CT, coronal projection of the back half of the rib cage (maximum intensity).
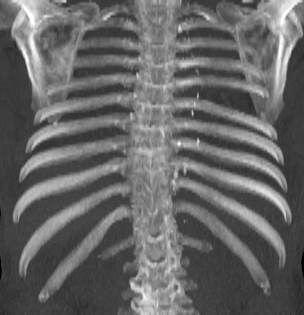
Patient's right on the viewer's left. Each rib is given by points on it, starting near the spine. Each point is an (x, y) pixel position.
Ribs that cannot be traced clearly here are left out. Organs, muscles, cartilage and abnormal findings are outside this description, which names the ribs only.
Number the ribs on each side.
Right 1st rib: (128, 10) (108, 11)
Right 2nd rib: (127, 24) (107, 22) (87, 27)
Right 3rd rib: (128, 44) (107, 41) (87, 44)
Right 4th rib: (128, 62) (107, 60) (86, 61)
Right 5th rib: (126, 79) (105, 80) (84, 83)
Right 6th rib: (124, 98) (102, 100) (81, 104)
Right 7th rib: (121, 120) (100, 121) (78, 127)
Right 8th rib: (119, 143) (98, 147) (78, 151)
Right 9th rib: (119, 165) (98, 171) (78, 180)
Right 10th rib: (120, 189) (100, 195) (81, 207)
Right 11th rib: (122, 211) (103, 224) (85, 247)
Right 12th rib: (107, 253)
Left 1st rib: (188, 9) (207, 12)
Left 2nd rib: (186, 24) (207, 23) (227, 26)
Left 3rd rib: (187, 44) (207, 42) (228, 44)
Left 4th rib: (186, 64) (207, 63) (228, 64)
Left 5th rib: (184, 81) (205, 80) (226, 82)
Left 6th rib: (181, 103) (202, 105) (222, 111)
Left 7th rib: (179, 123) (199, 126) (220, 131)
Left 8th rib: (178, 142) (198, 145) (219, 154)
Left 9th rib: (177, 162) (198, 168) (219, 177)
Left 10th rib: (178, 181) (199, 188) (221, 201)
Left 11th rib: (180, 205) (203, 215) (225, 235)
Left 12th rib: (185, 240) (206, 245)